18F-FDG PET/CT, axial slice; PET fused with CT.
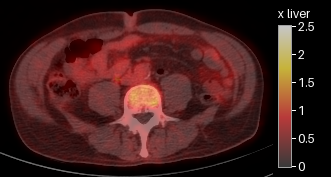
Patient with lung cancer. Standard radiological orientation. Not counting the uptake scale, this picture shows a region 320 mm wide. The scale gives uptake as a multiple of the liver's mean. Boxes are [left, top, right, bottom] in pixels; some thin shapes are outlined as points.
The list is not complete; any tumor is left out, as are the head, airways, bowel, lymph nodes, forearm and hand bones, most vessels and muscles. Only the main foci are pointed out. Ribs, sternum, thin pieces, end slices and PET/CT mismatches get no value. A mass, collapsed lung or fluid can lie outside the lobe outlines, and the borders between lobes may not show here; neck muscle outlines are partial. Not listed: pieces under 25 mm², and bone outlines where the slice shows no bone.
The slice passes through the abdomen.
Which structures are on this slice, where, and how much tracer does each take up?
| Structure | Location | Uptake |
|---|---|---|
| aorta | [134, 64, 149, 80] | mean uptake 0.8 times the liver's |
| inferior vena cava | [122, 76, 135, 83] | - |
| left deep back muscles | [149, 123, 195, 156] | mean uptake 0.3 times the liver's |
| right deep back muscles | [90, 128, 139, 158] | mean uptake 0.4 times the liver's |
| left psoas | [161, 75, 189, 111] | mean uptake 0.3 times the liver's |
| right psoas | [89, 82, 120, 114] | mean uptake 0.4 times the liver's |
| vertebra | outline 139,85 154,88 160,98 161,111 166,116 177,119 167,120 163,124 158,122 149,129 145,140 146,156 140,154 142,141 137,129 127,123 112,123 125,111 124,100 127,92 | mean uptake 1.1 times the liver's |